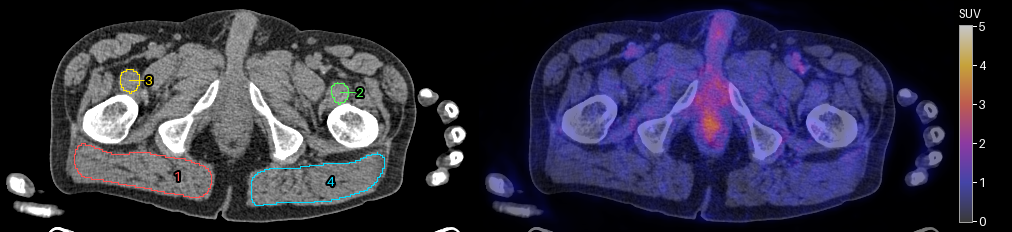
FDG PET/CT, axial view; left: CT; right: fused PET/CT.
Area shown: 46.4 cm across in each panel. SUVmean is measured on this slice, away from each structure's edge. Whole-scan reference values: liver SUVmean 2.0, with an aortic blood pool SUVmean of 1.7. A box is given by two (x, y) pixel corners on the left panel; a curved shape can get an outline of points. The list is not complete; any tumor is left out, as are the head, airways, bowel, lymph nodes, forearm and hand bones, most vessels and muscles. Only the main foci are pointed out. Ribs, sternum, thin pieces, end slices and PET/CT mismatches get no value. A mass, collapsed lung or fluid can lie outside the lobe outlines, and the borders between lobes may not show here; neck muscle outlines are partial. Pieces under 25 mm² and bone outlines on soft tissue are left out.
Pelvic level.
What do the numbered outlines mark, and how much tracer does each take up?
1: right gluteus maximus, mean SUV 0.6
2: left iliopsoas muscle, mean SUV 1.1
3: right iliopsoas muscle, mean SUV 0.9
4: left gluteus maximus, mean SUV 0.8
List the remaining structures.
Left ischiopubic ramus and ischium: outline (249, 83) (259, 89) (263, 102) (277, 121) (299, 132) (302, 137) (299, 147) (283, 159) (274, 156) (271, 129) (254, 107); mean SUV 0.7
Right ischiopubic ramus and ischium: outline (215, 80) (217, 90) (213, 101) (193, 115) (183, 140) (183, 151) (175, 153) (164, 144) (158, 128) (163, 123) (190, 114); mean SUV 0.7
Left femur: (327, 104)-(378, 147); mean SUV 0.7
Right femur: (83, 95)-(137, 143); mean SUV 0.6